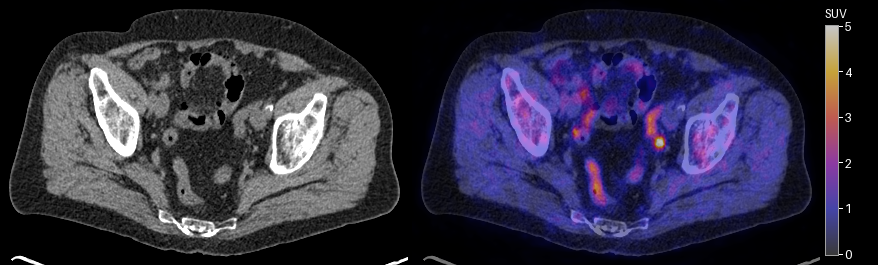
FDG PET/CT, axial slice; left: CT; right: fused PET/CT.
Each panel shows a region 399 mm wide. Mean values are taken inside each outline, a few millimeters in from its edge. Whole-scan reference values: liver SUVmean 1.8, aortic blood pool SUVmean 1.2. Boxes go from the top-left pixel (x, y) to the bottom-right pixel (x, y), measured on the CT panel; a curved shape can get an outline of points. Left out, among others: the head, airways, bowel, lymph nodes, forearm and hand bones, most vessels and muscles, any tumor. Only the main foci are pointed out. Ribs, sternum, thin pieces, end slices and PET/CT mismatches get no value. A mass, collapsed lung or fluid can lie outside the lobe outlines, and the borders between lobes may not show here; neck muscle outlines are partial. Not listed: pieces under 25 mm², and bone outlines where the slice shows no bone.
Pelvic level.
On this slice:
Left external iliac artery: (265, 98) to (272, 111)
Right external iliac artery: (149, 90) to (155, 108)
Left external iliac vein: (250, 107) to (268, 128); SUVmean 0.9, below the liver
Right external iliac vein: (153, 95) to (168, 117)
Left gluteus maximus: (242, 176) to (366, 232); SUVmean 0.8
Right gluteus maximus: (45, 152) to (157, 226); SUVmean 0.8
Left gluteus medius: (306, 103) to (375, 180); SUVmean 1.0
Right gluteus medius: (44, 78) to (87, 160); SUVmean 1.0
Left gluteus minimus: outline (341, 96) (348, 105) (334, 148) (317, 168) (302, 172) (326, 134) (333, 104); SUVmean 0.9
Right gluteus minimus: outline (73, 73) (83, 78) (87, 109) (103, 133) (109, 146) (107, 149) (92, 142) (73, 111) (70, 102) (70, 76); SUVmean 1.0
Left iliopsoas: (276, 76) to (335, 112); SUVmean 0.9
Right iliopsoas: outline (92, 58) (115, 64) (137, 81) (144, 92) (143, 106) (135, 109) (128, 105) (107, 75) (88, 63); SUVmean 0.9
Left ilium and acetabulum: (270, 93) to (326, 174); SUVmean 1.4
Right ilium: (88, 69) to (138, 155); SUVmean 1.6
Sacrum: outline (159, 210) (169, 213) (178, 223) (182, 218) (192, 218) (223, 227) (229, 222) (227, 220) (234, 218) (235, 226) (218, 229) (212, 236) (202, 236) (197, 229) (190, 229) (191, 234) (185, 234) (174, 222) (159, 219); SUVmean 0.6
There is increased uptake outside the named organs at (244, 138) to (251, 146) (peak above SUV 5, the top of the scale).